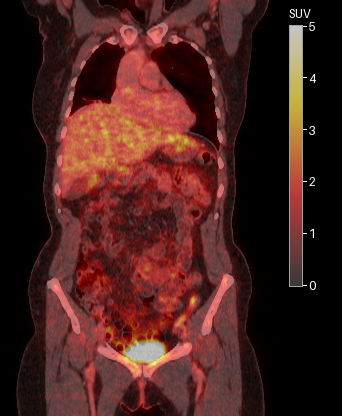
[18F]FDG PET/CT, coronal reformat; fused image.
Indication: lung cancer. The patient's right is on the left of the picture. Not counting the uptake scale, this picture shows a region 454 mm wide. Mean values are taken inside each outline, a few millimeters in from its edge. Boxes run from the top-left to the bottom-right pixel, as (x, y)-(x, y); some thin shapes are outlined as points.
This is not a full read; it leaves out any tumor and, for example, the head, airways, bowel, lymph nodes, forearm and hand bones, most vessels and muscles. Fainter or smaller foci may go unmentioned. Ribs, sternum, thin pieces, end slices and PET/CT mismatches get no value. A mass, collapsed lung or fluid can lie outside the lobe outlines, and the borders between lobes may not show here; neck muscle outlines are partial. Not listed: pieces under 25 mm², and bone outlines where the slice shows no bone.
The plane lies in the front part of the trunk.
| Structure | Location | Uptake |
|---|---|---|
| bladder | (127, 345)-(163, 363) | peak above the display maximum of SUV 5 |
| gallbladder | (65, 174)-(95, 200) | mean SUV 1.6 |
| liver | (61, 103)-(176, 196) | mean SUV 2.3 |
| lower lobe of the left lung | (191, 120)-(218, 147) | - |
| middle lobe of the right lung | (71, 86)-(114, 111) | mean SUV 0.5 |
| upper lobe of the left lung | (151, 43)-(215, 125) and (199, 124)-(203, 126) | mean SUV 0.4 |
| upper lobe of the right lung | (76, 43)-(123, 89) | mean SUV 0.4 |
| pancreas | (131, 165)-(156, 183) | - |
| stomach with its contents | (164, 137)-(197, 160) and (126, 169)-(132, 177) and (140, 163)-(146, 168) | mean SUV 2.1 |
| heart muscle | outline (166, 90) (181, 94) (194, 114) (193, 125) (185, 132) (162, 130) (152, 123) (145, 111) (154, 112) (166, 126) (175, 127) (176, 129) (185, 126) (189, 121) (189, 114) (176, 96) (162, 96) (161, 98) (154, 96) (154, 94) (165, 92) | mean SUV 1.7 |
| right atrium | (110, 88)-(140, 119) | mean SUV 1.8 |
| left ventricle | (145, 96)-(188, 128) | mean SUV 1.8 |
| right ventricle | (136, 112)-(153, 126) | mean SUV 2.1 |
| aorta | (117, 49)-(147, 104) | mean SUV 1.6 |
| left external iliac artery | (181, 324)-(186, 331) | - |
| right external iliac artery | (98, 322)-(101, 327) | - |
| left external iliac or femoral vein | (180, 330)-(186, 340) | - |
| right external iliac or femoral vein | (98, 328)-(103, 340) | - |
| portal or splenic vein | (114, 150)-(119, 151) | - |
| pulmonary artery | (140, 62)-(158, 89) | mean SUV 1.4 |
| left gluteus medius | (224, 292)-(234, 331) | mean SUV 0.8 |
| right gluteus medius | (47, 304)-(55, 336) | mean SUV 0.9 |
| left gluteus minimus | (214, 296)-(226, 336) | mean SUV 0.8 |
| right gluteus minimus | outline (51, 292) (55, 294) (67, 320) (62, 333) (58, 329) (58, 315) | mean SUV 0.8 |
| left iliopsoas muscle | (187, 287)-(217, 366) | mean SUV 0.8 |
| right iliopsoas muscle | (70, 302)-(95, 368) | mean SUV 0.9 |
| left pubis | outline (187, 343) (190, 348) (186, 353) (159, 364) (150, 376) (145, 378) (143, 365) (160, 358) (176, 345) (182, 347) | mean SUV 2.2 |
| left iliac bone | outline (225, 274) (231, 275) (232, 282) (219, 298) (210, 322) (210, 331) (203, 334) (202, 326) (206, 313) (213, 304) | mean SUV 1.8 |
| right iliac bone | outline (53, 277) (57, 279) (64, 294) (64, 299) (78, 322) (78, 333) (74, 331) (70, 317) (56, 292) (48, 288) (47, 283) | mean SUV 1.5 |
| right pubis | outline (107, 345) (134, 364) (140, 365) (139, 376) (134, 378) (133, 373) (125, 364) (104, 355) (100, 349) (106, 349) | mean SUV 2.2 |
| left clavicle | (148, 22)-(166, 42) | mean SUV 1.7 |
| right clavicle | (120, 26)-(136, 44) | mean SUV 1.4 |
| right ribs | (107, 37)-(116, 44) and (92, 47)-(97, 51) and (81, 62)-(85, 68) and (71, 79)-(76, 85) and (68, 92)-(73, 100) and (65, 109)-(70, 117) and (61, 127)-(64, 138) and (57, 156)-(61, 166) and (54, 184)-(59, 194) | - |
| left ribs | (169, 36)-(181, 44) and (191, 43)-(196, 50) and (205, 58)-(210, 65) and (209, 71)-(213, 78) and (211, 88)-(216, 96) and (215, 109)-(219, 117) and (217, 131)-(221, 141) and (218, 157)-(222, 168) and (217, 186)-(222, 196) and (215, 214)-(217, 218) | - |